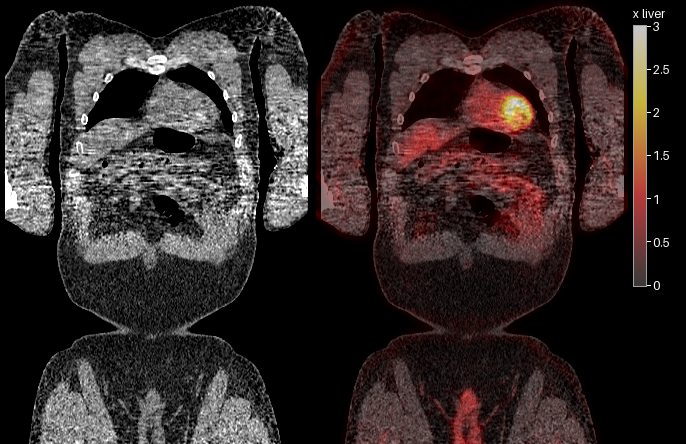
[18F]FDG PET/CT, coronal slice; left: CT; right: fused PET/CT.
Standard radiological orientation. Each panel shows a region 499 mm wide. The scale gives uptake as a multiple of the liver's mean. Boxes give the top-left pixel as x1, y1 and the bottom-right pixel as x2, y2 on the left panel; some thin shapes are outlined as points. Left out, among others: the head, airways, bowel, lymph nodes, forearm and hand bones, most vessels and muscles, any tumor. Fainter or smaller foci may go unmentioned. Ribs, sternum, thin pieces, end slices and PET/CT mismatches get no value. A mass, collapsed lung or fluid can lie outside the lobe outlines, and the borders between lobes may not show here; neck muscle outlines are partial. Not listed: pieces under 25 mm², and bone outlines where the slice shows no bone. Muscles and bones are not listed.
The plane lies in the front part of the trunk.
| Structure | Location | Uptake |
|---|---|---|
| liver | x1=79 y1=119 x2=151 y2=170 | here 0.8 times the whole liver's mean |
| right middle lobe | x1=86 y1=82 x2=153 y2=129 | mean uptake 0.1 times the liver's |
| left upper lobe | outline 187,66 192,66 194,69 206,73 210,80 218,86 223,94 225,105 231,114 232,132 224,128 224,123 222,122 224,114 207,94 193,85 183,81 172,80 166,75 166,73 184,69 | mean uptake 0.2 times the liver's |
| right upper lobe | x1=112 y1=70 x2=156 y2=81 | - |
| stomach | x1=149 y1=129 x2=196 y2=154 | mean uptake 0.1 times the liver's |
| myocardium | x1=183 y1=89 x2=217 y2=126 | peak uptake 2.8 times the liver's mean |
| left ventricle | x1=190 y1=97 x2=211 y2=122 | mean uptake 2.2 times the liver's |
| right ventricle | x1=146 y1=82 x2=193 y2=128 | mean uptake 0.8 times the liver's |